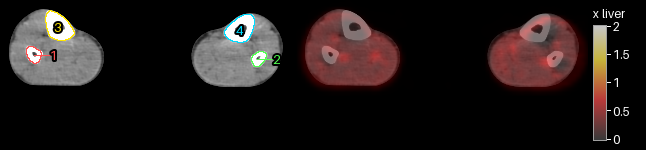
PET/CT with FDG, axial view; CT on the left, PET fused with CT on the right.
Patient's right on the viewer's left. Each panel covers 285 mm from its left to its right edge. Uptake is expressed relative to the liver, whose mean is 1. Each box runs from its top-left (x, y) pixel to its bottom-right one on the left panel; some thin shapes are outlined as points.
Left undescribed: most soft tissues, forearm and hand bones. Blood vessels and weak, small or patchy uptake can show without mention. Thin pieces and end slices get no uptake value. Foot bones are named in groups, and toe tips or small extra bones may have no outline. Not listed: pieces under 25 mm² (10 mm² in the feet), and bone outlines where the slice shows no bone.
The slice passes through the lower legs.
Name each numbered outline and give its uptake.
1: right fibula
2: left fibula
3: right tibia, mean uptake 0.1 times the liver's
4: left tibia, mean uptake 0.3 times the liver's